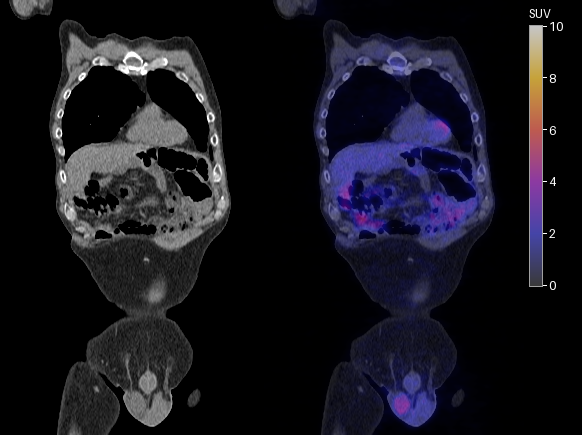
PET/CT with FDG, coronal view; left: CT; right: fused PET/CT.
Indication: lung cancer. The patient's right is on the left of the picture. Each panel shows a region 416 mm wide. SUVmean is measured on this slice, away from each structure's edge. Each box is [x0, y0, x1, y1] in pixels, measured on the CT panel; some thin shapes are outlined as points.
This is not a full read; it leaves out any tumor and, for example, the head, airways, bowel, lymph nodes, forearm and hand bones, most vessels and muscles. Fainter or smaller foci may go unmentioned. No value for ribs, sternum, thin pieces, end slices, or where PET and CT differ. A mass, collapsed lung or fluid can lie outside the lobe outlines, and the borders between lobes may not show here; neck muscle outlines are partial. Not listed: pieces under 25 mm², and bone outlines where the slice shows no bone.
The plane lies in the front part of the trunk.
Structures:
- Liver: [67, 144, 149, 194]; SUVmean about 1.9
- Right lower lobe: [65, 154, 69, 160]
- Right middle lobe: [62, 96, 134, 153]; SUVmean about 0.3
- Left upper lobe: [146, 69, 208, 149]; SUVmean about 0.4
- Right upper lobe: [70, 67, 144, 104]; SUVmean about 0.3
- Stomach: [153, 148, 178, 164]; SUVmean about 1.0
- Myocardium: [164, 118, 188, 143]
- Left ventricle: [171, 126, 184, 140]
- Right ventricle: [127, 103, 172, 145]; SUVmean about 1.3
- Sternum: [121, 51, 146, 74]
- Right ribs: [92, 58, 98, 65] and [78, 73, 84, 80] and [64, 90, 69, 98] and [57, 111, 62, 117] and [56, 129, 61, 138] and [60, 171, 64, 181] and [64, 202, 67, 215]
- Left ribs: [165, 60, 166, 65] and [181, 73, 187, 81] and [197, 94, 202, 102] and [207, 112, 213, 121] and [211, 135, 217, 145] and [213, 163, 221, 179]
There is also increased uptake at [94, 216, 100, 222] (peak SUV 4.5 in this picture), outside the named organs.